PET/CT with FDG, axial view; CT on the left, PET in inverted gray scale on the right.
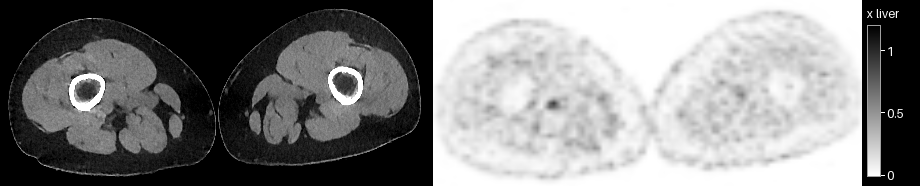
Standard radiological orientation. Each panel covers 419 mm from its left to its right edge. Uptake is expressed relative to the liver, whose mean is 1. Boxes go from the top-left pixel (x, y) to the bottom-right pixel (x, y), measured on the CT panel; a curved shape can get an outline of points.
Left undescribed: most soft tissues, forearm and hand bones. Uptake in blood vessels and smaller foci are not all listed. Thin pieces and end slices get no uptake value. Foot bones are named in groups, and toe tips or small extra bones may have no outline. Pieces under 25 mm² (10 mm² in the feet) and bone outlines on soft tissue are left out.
Thighs.
The left femur is at (328, 64) to (363, 103), mean uptake 0.1 times the liver's. Right femur (68, 72) to (105, 110): mean uptake 0.1 times the liver's.